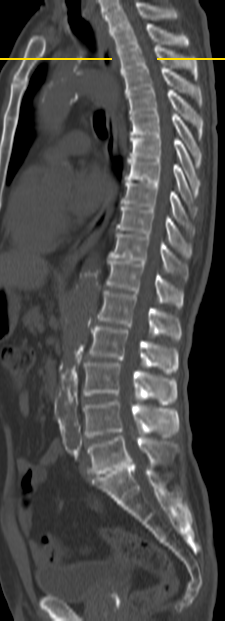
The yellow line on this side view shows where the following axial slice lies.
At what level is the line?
Level: T3.
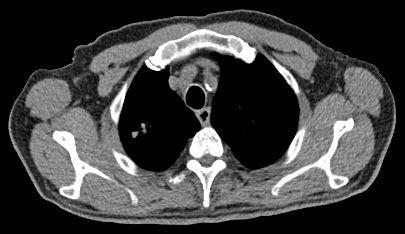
CT, axial slice, soft-tissue window.
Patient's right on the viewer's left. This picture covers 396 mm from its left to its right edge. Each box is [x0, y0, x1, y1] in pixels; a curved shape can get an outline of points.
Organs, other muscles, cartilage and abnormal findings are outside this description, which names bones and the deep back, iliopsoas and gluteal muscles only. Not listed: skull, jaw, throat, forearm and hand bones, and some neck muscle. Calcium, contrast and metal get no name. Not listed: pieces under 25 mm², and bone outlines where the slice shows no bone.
[{"structure": "T3", "location": "[190, 127, 221, 156] and outline 215,161 224,163 224,167 212,178 205,205 204,184 199,175 188,168 187,164 198,163 202,168 209,168"}, {"structure": "part of T4", "location": "[173, 174, 183, 180]"}, {"structure": "left rib 1", "location": "[244, 46, 255, 62]"}, {"structure": "left rib 2", "location": "[275, 63, 298, 93]"}, {"structure": "left rib 3", "location": "[285, 131, 303, 163]"}, {"structure": "right rib 1", "location": "[145, 57, 164, 70]"}, {"structure": "right rib 2", "location": "[112, 86, 124, 123]"}, {"structure": "right rib 3", "location": "[115, 154, 136, 174]"}, {"structure": "sternum", "location": "[173, 29, 230, 56]"}, {"structure": "left scapula", "location": "outline 347,119 352,119 352,127 340,136 330,160 331,171 347,178 344,184 333,187 326,171 315,166 293,176 274,191 282,178 323,155 331,144 334,124"}, {"structure": "right scapula", "location": "outline 56,130 71,133 80,158 102,174 87,172 74,198 60,192 61,187 73,181 74,171 68,151 53,137"}, {"structure": "left paraspinal muscles", "location": "[213, 174, 241, 200]"}, {"structure": "right paraspinal muscles", "location": "[170, 174, 201, 199]"}]